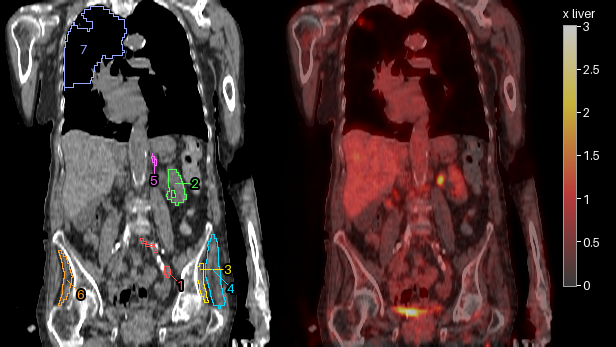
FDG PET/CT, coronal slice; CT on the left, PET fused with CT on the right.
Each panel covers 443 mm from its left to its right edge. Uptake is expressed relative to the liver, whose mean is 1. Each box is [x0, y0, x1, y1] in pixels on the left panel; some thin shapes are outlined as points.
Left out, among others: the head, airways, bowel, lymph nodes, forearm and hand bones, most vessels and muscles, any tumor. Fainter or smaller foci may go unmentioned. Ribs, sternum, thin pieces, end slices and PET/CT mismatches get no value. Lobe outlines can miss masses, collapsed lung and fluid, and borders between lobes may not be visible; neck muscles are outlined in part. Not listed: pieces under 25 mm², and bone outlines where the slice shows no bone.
The plane lies in the middle of the trunk.
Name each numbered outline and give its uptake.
1: left iliac vein
2: left kidney, mean uptake 0.9 times the liver's
3: left gluteus minimus
4: left gluteus medius, mean uptake 0.3 times the liver's
5: left adrenal gland
6: right gluteus minimus, mean uptake 0.3 times the liver's
7: right upper lobe, mean uptake 0.2 times the liver's
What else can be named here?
Urinary bladder: [128, 306, 159, 315]; peak above 3 times the liver's mean, the top of the scale
Liver: [62, 128, 114, 218]; here 1.0 times the whole liver's mean
Left lower lobe: [146, 53, 206, 140]; mean uptake 0.1 times the liver's
Right lower lobe: [63, 106, 112, 137] and [117, 125, 129, 140]; mean uptake 0.2 times the liver's
Right middle lobe: [64, 84, 102, 115]; mean uptake 0.1 times the liver's
Left upper lobe: [127, 0, 189, 96]; mean uptake 0.2 times the liver's
Pancreas: [162, 156, 171, 162]
Stomach: [151, 138, 176, 155]; mean uptake 0.6 times the liver's
Left atrium: [108, 84, 143, 118]; mean uptake 0.7 times the liver's
Right atrium: [105, 109, 119, 124]
Aorta: [128, 122, 146, 187] and [127, 34, 143, 46]; mean uptake 0.8 times the liver's
Left iliac artery: [155, 244, 158, 249]
Right iliac artery: [112, 244, 119, 255]
Right iliac vein: [107, 253, 117, 271] and [120, 231, 128, 249]
Inferior vena cava: [114, 144, 124, 180] and [118, 119, 121, 124]
Pulmonary artery: [99, 75, 118, 87] and [132, 59, 149, 68]; mean uptake 0.7 times the liver's
Left gluteus maximus: [207, 344, 212, 346] and [223, 291, 225, 299]
Right gluteus medius: [48, 253, 59, 305]; mean uptake 0.3 times the liver's
Left psoas: [152, 191, 173, 252]; mean uptake 0.3 times the liver's
Left iliopsoas: [175, 241, 201, 271]; mean uptake 0.3 times the liver's
Right iliopsoas: outline 109,213 117,213 116,237 105,268 102,269 102,274 98,280 93,280 81,263 78,262 72,250 79,253 83,259 88,259 89,263 97,263 101,231; mean uptake 0.4 times the liver's
Left ilium and acetabulum: outline 207,222 212,225 212,230 195,269 198,293 201,297 200,302 191,302 190,305 186,306 189,318 186,318 185,321 183,318 181,321 172,321 171,316 180,293 183,269 202,249 202,244 206,237; mean uptake 0.4 times the liver's
Left inferior pubic (ischiopubic) ramus and ischium: [158, 328, 165, 340]
Right ilium and acetabulum: outline 56,231 62,231 66,249 71,250 74,258 77,259 77,262 80,263 96,284 96,290 102,303 102,315 100,315 99,306 95,305 88,296 74,296 74,278 70,263 64,250 57,246 56,243 53,243 53,234; mean uptake 0.5 times the liver's
Right inferior pubic (ischiopubic) ramus: [111, 328, 116, 340]
Right clavicle: [37, 6, 50, 12]
Left femur: [182, 297, 201, 315] and [207, 309, 222, 333]; mean uptake 0.2 times the liver's
Right femur: [48, 294, 96, 346]; mean uptake 0.3 times the liver's
Left humerus: [223, 75, 234, 108]; mean uptake 0.4 times the liver's
Right humerus: [12, 16, 40, 83]; mean uptake 0.4 times the liver's
Left scapula: outline 169,0 176,0 177,3 183,3 184,6 195,6 196,0 206,0 201,15 204,19 209,19 208,27 202,27 201,24 198,24 195,16 191,15 187,8 182,8 181,5 176,5 175,2 169,2; mean uptake 0.4 times the liver's
Right scapula: [38, 16, 58, 33] and [30, 6, 36, 12]
Vertebrae (parts of three levels): [110, 0, 127, 12] and [118, 6, 129, 15] and [143, 206, 148, 208] and [138, 216, 146, 224]
Right ribs: [87, 0, 106, 5] and [67, 16, 75, 24] and [61, 38, 64, 43] and [60, 66, 63, 74] and [59, 81, 63, 90] and [61, 97, 63, 112] and [59, 119, 63, 130] and [58, 147, 61, 155]
Left ribs: [156, 0, 167, 8] and [132, 3, 135, 8] and [177, 19, 183, 24] and [187, 34, 192, 43] and [191, 50, 194, 58] and [194, 66, 198, 71] and [198, 84, 202, 96] and [204, 106, 206, 115] and [207, 125, 211, 137] and [207, 156, 209, 162]
On PET there is increased uptake at [117, 306, 137, 315], in or next to the urinary bladder (peak above 3 times the liver's mean, the top of the scale).
There is increased uptake at [158, 178, 161, 183] (peak uptake 2.6 times the liver's mean).